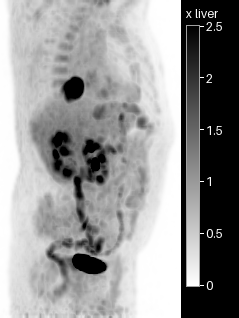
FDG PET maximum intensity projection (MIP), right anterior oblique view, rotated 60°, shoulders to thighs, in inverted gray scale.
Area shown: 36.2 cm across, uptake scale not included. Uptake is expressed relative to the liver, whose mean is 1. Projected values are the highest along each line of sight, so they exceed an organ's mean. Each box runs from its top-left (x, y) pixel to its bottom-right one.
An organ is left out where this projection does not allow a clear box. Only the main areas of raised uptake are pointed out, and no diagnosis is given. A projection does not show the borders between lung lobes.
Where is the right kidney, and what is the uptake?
At (36, 127) to (81, 183); peak above the display maximum of 2.5 x liver.
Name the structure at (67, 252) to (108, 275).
Bladder, peak above the display maximum of 2.5 x liver.
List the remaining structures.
Left kidney: (74, 132) to (112, 188); peak above the display maximum of 2.5 x liver
Increased uptake in the left lung field, in or next to the lower lobe of the left lung covers (59, 75) to (84, 103) (peak above the display maximum of 2.5 x liver).
Further areas of uptake project over the abdomen or pelvis at (74, 175) to (84, 200), (95, 239) to (102, 253), (86, 167) to (92, 180), (76, 209) to (84, 220), (47, 252) to (58, 260) and (82, 219) to (87, 230); brightest of these: peak above the display maximum of 2.5 x liver.